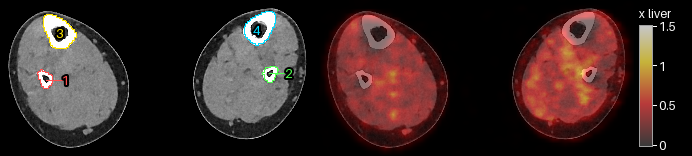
PET/CT with FDG, transverse slice; left: CT; right: fused PET/CT.
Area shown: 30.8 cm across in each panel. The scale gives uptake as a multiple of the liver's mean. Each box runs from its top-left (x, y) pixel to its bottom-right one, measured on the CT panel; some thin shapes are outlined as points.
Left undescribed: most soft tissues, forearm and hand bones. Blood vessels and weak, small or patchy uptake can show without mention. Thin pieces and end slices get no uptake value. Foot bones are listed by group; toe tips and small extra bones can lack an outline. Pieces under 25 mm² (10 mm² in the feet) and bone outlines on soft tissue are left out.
The slice passes through the lower legs.
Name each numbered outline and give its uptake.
1: right fibula
2: left fibula
3: right tibia, about 0.1 x liver
4: left tibia, about 0.1 x liver